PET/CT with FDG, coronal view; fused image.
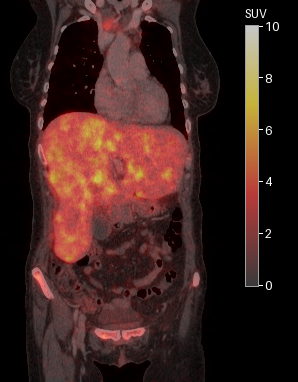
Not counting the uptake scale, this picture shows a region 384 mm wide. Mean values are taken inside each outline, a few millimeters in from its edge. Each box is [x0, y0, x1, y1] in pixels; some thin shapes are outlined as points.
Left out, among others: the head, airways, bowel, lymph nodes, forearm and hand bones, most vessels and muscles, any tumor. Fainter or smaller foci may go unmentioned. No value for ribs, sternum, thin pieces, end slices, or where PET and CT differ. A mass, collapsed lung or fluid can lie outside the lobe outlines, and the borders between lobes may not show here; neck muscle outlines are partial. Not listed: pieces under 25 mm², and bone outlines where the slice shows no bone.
The plane lies in the front part of the trunk.
Urinary bladder [97, 304, 140, 328]: peak SUV 1.9 in this picture. Gallbladder [92, 204, 110, 238]: SUVmean 0.9. Liver outline 73,112 98,114 105,118 141,125 168,126 178,133 182,145 175,168 177,187 173,192 154,198 141,196 140,190 126,193 119,190 116,192 115,184 107,177 107,171 104,167 97,167 99,164 104,165 107,162 107,154 100,152 101,148 105,148 108,151 116,149 114,140 110,138 103,140 105,121 88,116 82,121 81,125 78,125 79,133 76,138 81,139 77,149 81,152 88,142 98,152 97,155 86,158 95,168 89,181 97,186 103,186 101,194 114,194 109,203 102,207 99,203 93,204 92,233 89,248 81,257 69,262 63,260 54,252 54,226 59,205 59,195 70,196 72,187 78,183 81,187 82,197 89,202 91,200 91,189 86,186 87,181 79,171 77,163 68,157 65,160 63,157 62,144 56,144 57,138 55,136 50,141 45,154 43,140 45,129 51,120 62,114 and [64, 173, 74, 182] and [48, 160, 59, 170] and [52, 183, 61, 193]: SUVmean 3.2. Left lower lobe at [180, 128, 185, 134]. The right lower lobe is at outline 61,108 78,110 59,113 55,117 52,117 43,128 44,114. The right middle lobe is at [44, 73, 97, 113], SUVmean 0.4. The left upper lobe is at [139, 21, 184, 128], SUVmean 0.3. Right upper lobe [51, 19, 101, 73]: SUVmean 0.5. Pancreas: [116, 200, 134, 218]. Stomach [135, 199, 160, 217]: SUVmean 1.9; in or next to it: peak SUV 5.2 in this picture. Left thyroid lobe at [117, 0, 129, 9]. Right thyroid lobe: [107, 0, 116, 8]. The myocardium is at [127, 79, 168, 123], SUVmean 1.0. Right atrium, [94, 71, 120, 113], SUVmean 1.3. Left ventricle, [141, 86, 164, 119] and [127, 84, 133, 89], SUVmean 1.1. Right ventricle [110, 90, 142, 122]: SUVmean 1.2. Aorta, [107, 35, 129, 85], SUVmean 1.0. Right external iliac or femoral artery at [73, 306, 78, 321]. Right femoral artery: [72, 334, 75, 343]. Right external iliac or femoral vein at [78, 313, 84, 340]. Portal and splenic vein: [113, 159, 121, 173]. The main pulmonary artery is at [127, 52, 145, 79], SUVmean 1.1. Right gluteus minimus at [37, 286, 42, 298]. Right iliopsoas [52, 292, 72, 339]: SUVmean 0.8. The left pubic bone is at [122, 327, 144, 340], SUVmean 3.0. The left ilium is at [192, 271, 199, 285]. Right ilium outline 34,267 39,269 43,280 50,290 51,298 44,295 40,284 32,275 32,269: SUVmean 3.3. Right pubic bone [94, 328, 120, 341]: SUVmean 3.1. The left clavicle is at [142, 0, 151, 10]. Right clavicle at [85, 0, 95, 12]. Right ribs at [78, 16, 88, 20] and [61, 25, 65, 31] and [54, 45, 57, 53] and [48, 62, 52, 68] and [44, 83, 48, 91] and [41, 99, 46, 105] and [38, 118, 42, 128] and [38, 144, 46, 163]. Left ribs at [144, 16, 154, 20] and [167, 26, 171, 31] and [172, 48, 175, 55] and [178, 64, 182, 72] and [180, 84, 184, 92] and [182, 99, 187, 107] and [186, 119, 189, 130].
There is also increased uptake at [80, 118, 114, 150], [49, 161, 74, 183], [91, 169, 106, 185], [127, 160, 143, 179], [75, 173, 90, 200] and [51, 146, 62, 161] (brightest of these: peak SUV 7.7 in this picture).